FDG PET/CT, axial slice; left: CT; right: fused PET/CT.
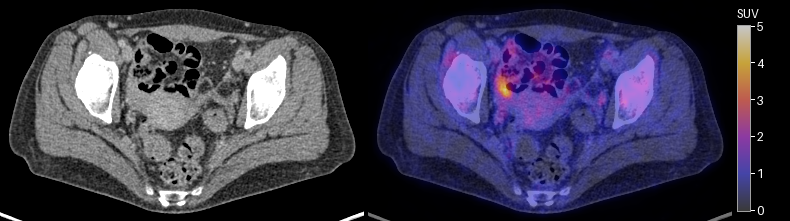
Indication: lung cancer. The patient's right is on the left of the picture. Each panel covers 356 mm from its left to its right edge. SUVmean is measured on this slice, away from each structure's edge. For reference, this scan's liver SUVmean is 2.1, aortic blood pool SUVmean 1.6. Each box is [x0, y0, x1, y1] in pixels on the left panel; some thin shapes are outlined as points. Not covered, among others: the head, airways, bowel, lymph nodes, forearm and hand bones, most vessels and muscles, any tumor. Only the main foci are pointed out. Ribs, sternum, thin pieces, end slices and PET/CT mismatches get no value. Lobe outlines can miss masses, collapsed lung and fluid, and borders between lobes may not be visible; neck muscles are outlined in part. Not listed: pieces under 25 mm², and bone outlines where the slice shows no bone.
Pelvic level.
| Structure | Location | Uptake |
|---|---|---|
| left external iliac or femoral artery | [244, 50, 250, 57] | - |
| right external iliac or femoral artery | [118, 39, 124, 46] | - |
| left external iliac or femoral vein | [231, 54, 244, 70] | - |
| right external iliac or femoral vein | [122, 45, 132, 61] | - |
| left gluteus maximus | outline 321,119 326,128 326,143 317,154 268,161 220,189 211,187 216,171 230,159 255,145 300,136 | SUVmean about 0.5 |
| right gluteus maximus | outline 39,108 61,127 89,134 117,153 137,173 143,184 143,194 87,161 45,150 36,135 | SUVmean about 0.5 |
| left gluteus medius | [279, 62, 321, 133] | SUVmean about 0.7 |
| right gluteus medius | [38, 53, 66, 121] | SUVmean about 0.7 |
| left gluteus minimus | outline 296,61 303,64 303,89 297,107 283,123 268,126 292,86 | SUVmean about 0.8 |
| right gluteus minimus | [58, 56, 84, 112] | SUVmean about 0.8 |
| left iliopsoas | [247, 39, 291, 69] | SUVmean about 0.8 |
| right iliopsoas | [85, 28, 118, 60] | SUVmean about 0.7 |
| left ilium and acetabulum | [245, 56, 286, 127] | SUVmean about 1.5 |
| right ilium and acetabulum | [76, 54, 118, 123] | SUVmean about 1.2 |
| sacrum | [159, 191, 187, 206] and [191, 187, 201, 194] and [147, 187, 152, 194] | - |